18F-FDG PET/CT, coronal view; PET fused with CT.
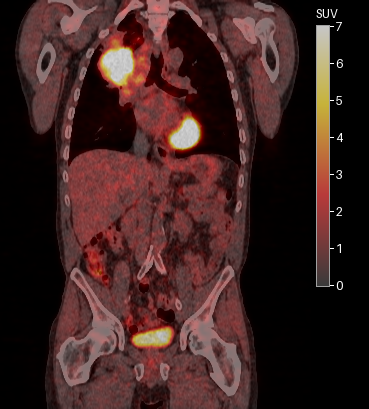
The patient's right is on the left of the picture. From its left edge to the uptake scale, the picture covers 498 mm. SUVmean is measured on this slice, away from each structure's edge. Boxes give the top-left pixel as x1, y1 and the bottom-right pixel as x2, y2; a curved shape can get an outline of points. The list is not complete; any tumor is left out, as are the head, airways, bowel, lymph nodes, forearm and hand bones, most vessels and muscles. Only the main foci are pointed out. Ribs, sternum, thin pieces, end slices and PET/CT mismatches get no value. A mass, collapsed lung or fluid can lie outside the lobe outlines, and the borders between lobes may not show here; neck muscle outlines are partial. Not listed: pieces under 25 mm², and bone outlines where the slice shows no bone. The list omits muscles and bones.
The plane lies in the middle of the trunk.
Urinary bladder x1=132 y1=326 x2=173 y2=346: peak above SUV 7, the top of the scale. Liver, x1=68 y1=148 x2=139 y2=245 and x1=145 y1=165 x2=154 y2=181, SUVmean 1.4. The left lower lobe is at x1=176 y1=103 x2=239 y2=164, SUVmean 0.3. Right lower lobe x1=68 y1=105 x2=134 y2=162: SUVmean 0.4. The right middle lobe is at x1=86 y1=99 x2=127 y2=113. Left upper lobe, x1=167 y1=13 x2=231 y2=112, SUVmean 0.4. Right upper lobe, x1=78 y1=47 x2=118 y2=104, SUVmean 0.3. The pancreas is at x1=183 y1=184 x2=215 y2=198, SUVmean 1.2. Stomach, x1=173 y1=154 x2=222 y2=183, SUVmean 1.6. Myocardium, x1=171 y1=118 x2=198 y2=147, above SUV 7, the top of the scale. Left atrium, x1=136 y1=98 x2=177 y2=132, SUVmean 1.3. Aorta x1=149 y1=176 x2=165 y2=254 and x1=167 y1=51 x2=182 y2=68: SUVmean 1.0. Left common iliac artery: x1=154 y1=255 x2=165 y2=273. Left iliac artery: x1=175 y1=298 x2=180 y2=309. The right iliac artery is at x1=137 y1=253 x2=153 y2=279 and x1=124 y1=296 x2=129 y2=303. Left iliac vein: x1=176 y1=310 x2=181 y2=322. Right iliac vein at x1=122 y1=304 x2=129 y2=316. Right common iliac vein: x1=138 y1=261 x2=141 y2=264. Inferior vena cava, x1=133 y1=133 x2=149 y2=258, SUVmean 1.1. Portal and splenic vein: x1=183 y1=193 x2=188 y2=198. Pulmonary artery x1=172 y1=77 x2=187 y2=87 and x1=124 y1=88 x2=139 y2=100: SUVmean 1.5.
An area of increased uptake lies in the chest, right of the midline, next to the right upper lobe, covering x1=99 y1=38 x2=146 y2=91; peak above SUV 7, the top of the scale. There is a focus of increased uptake in the chest, right of the midline (peak SUV 2.7 in this picture), at x1=143 y1=47 x2=146 y2=50.